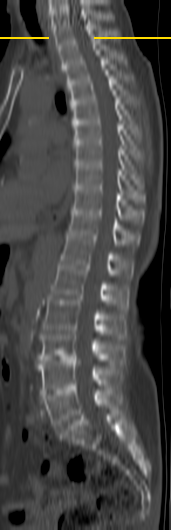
The yellow line on this side view shows where the following axial slice lies.
The line crosses the T2 vertebral body.
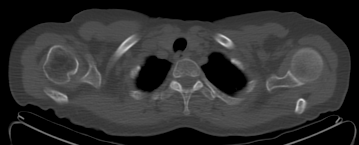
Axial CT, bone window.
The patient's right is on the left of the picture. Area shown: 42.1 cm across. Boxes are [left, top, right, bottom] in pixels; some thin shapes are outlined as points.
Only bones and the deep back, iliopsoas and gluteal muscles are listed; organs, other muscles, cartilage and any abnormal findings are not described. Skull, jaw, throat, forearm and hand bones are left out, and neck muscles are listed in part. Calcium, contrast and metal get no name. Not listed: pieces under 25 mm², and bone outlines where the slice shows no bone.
[{"structure": "T2 vertebra", "location": "[173, 58, 200, 77] and outline 170,85 180,86 182,89 186,90 198,88 190,94 188,99 188,114 184,113 185,104 181,93 171,88"}, {"structure": "part of T3", "location": "[193, 81, 213, 99] and [160, 90, 171, 98] and [171, 81, 179, 85]"}, {"structure": "left 1st rib", "location": "[231, 53, 242, 69]"}, {"structure": "left 2nd rib", "location": "[246, 80, 256, 92]"}, {"structure": "left 3rd rib", "location": "outline 202,77 223,94 240,100 235,103 224,101 208,89"}, {"structure": "right 1st rib", "location": "[130, 66, 139, 77]"}, {"structure": "right 2nd rib", "location": "[131, 91, 142, 98]"}, {"structure": "left clavicle", "location": "[216, 34, 234, 49]"}, {"structure": "right clavicle", "location": "[114, 36, 135, 59]"}, {"structure": "left humerus", "location": "[290, 48, 322, 84]"}, {"structure": "right humerus", "location": "[43, 45, 78, 84]"}, {"structure": "left scapula", "location": "[266, 70, 302, 89] and [295, 98, 307, 112]"}, {"structure": "right scapula", "location": "[74, 60, 101, 86] and [46, 87, 67, 101]"}, {"structure": "left deep back muscles", "location": "[190, 94, 212, 114]"}, {"structure": "right deep back muscles", "location": "[158, 94, 181, 113]"}]